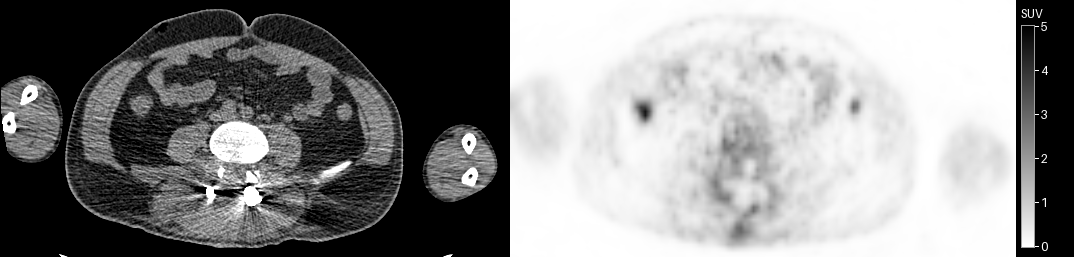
[18F]FDG PET/CT, axial slice; left: CT; right: PET, darker meaning more uptake.
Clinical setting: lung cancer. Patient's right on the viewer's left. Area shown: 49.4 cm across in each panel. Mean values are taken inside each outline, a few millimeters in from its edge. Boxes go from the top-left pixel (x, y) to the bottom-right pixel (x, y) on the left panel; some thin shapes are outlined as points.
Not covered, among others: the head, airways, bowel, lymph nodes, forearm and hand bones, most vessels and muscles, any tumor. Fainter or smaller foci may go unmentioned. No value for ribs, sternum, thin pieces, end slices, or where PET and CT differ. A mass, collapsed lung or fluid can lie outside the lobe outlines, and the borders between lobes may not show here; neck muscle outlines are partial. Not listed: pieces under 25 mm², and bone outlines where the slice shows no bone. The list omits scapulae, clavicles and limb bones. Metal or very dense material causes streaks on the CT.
Level of the iliac crests.
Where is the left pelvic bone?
At (319, 161) to (350, 178).
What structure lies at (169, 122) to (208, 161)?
Right psoas muscle, mean SUV 0.6.
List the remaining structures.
Left iliac artery: (240, 107) to (253, 118)
Right iliac artery: (221, 99) to (236, 112)
Left paraspinal muscles: (235, 193) to (303, 235); mean SUV 0.8
Vertebra: (210, 122) to (268, 163) and (218, 169) to (223, 177) and (244, 172) to (257, 181); mean SUV 2.0
Left psoas muscle: (268, 125) to (299, 166); mean SUV 0.6
Right paraspinal muscles: (158, 188) to (230, 232); mean SUV 0.8
There is also increased uptake at (133, 109) to (136, 116) (SUV up to 4.6 here), outside the named organs.